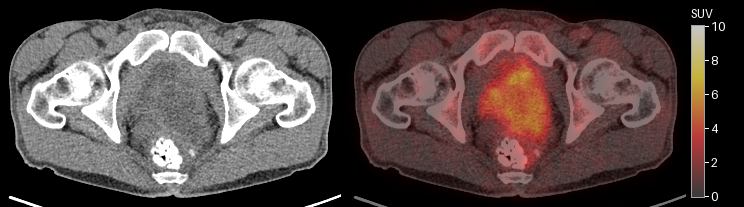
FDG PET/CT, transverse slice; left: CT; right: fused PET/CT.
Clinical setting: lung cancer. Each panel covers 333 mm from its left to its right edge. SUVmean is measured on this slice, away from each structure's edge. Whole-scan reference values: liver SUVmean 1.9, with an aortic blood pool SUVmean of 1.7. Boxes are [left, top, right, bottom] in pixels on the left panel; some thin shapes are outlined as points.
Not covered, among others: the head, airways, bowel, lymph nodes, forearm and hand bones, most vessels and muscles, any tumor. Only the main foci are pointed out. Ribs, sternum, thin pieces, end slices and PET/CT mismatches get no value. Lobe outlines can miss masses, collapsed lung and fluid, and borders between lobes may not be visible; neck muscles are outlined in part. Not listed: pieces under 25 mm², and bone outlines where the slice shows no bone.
Pelvis.
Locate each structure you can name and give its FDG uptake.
Structures:
- Urinary bladder: [133, 52, 203, 140]; peak SUV 6.1 in this picture
- Left femoral artery: [236, 28, 246, 38]
- Right femoral artery: [93, 26, 104, 36]
- Left femoral vein: [225, 31, 235, 44]
- Right femoral vein: [103, 26, 115, 38]
- Left gluteus maximus: [196, 128, 316, 184]; SUVmean 0.7
- Right gluteus maximus: [25, 128, 147, 185]; SUVmean 0.7
- Left iliopsoas: [243, 32, 286, 65]; SUVmean 1.4
- Right iliopsoas: [65, 34, 96, 54]; SUVmean 1.0
- Left acetabulum, ischium and pubic bone: outline 175,31 196,33 223,61 230,62 228,84 257,107 256,115 225,143 221,143 226,121 221,93 223,64 212,57 201,66 171,50 171,36; SUVmean 1.7
- Right acetabulum, ischium and pubic bone: outline 148,30 162,30 167,35 167,46 154,50 140,63 131,64 125,60 119,65 119,87 114,102 114,118 119,131 117,143 83,113 83,107 111,87 105,65 138,33; SUVmean 1.8
- Coccyx or lowest sacrum: [155, 173, 185, 182]
- Left femur: [234, 57, 315, 127]; SUVmean 0.7
- Right femur: [27, 60, 104, 127]; SUVmean 0.7